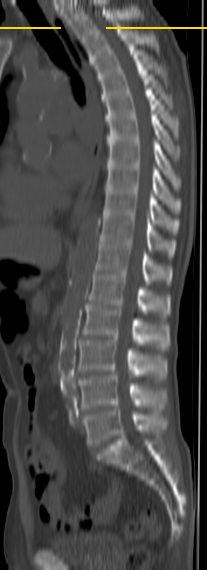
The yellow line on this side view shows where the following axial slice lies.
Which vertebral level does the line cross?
Level: T2.
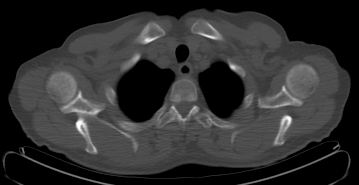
CT, axial slice, bone window.
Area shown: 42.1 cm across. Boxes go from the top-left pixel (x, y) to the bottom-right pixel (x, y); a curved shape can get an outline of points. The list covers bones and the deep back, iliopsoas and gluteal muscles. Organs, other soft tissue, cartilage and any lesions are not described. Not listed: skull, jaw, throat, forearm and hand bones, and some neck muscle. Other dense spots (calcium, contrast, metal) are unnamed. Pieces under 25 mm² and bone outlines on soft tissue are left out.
Anatomy:
- T2 vertebra: (170, 79) to (196, 102)
- Part of T3: (158, 106) to (210, 127)
- Left 1st rib: (229, 60) to (244, 76)
- Left 2nd rib: (244, 94) to (252, 108)
- Left 3rd rib: (204, 111) to (234, 128)
- Right 1st rib: (122, 54) to (138, 71)
- Right 2nd rib: (106, 87) to (115, 104)
- Right 3rd rib: outline (166, 104) (167, 108) (156, 122) (138, 131) (130, 130) (121, 124) (121, 122) (146, 123) (153, 119) (156, 113)
- Left clavicle: (192, 21) to (223, 40)
- Right clavicle: (135, 23) to (164, 44)
- Left humerus: (284, 64) to (317, 100)
- Right humerus: (47, 71) to (79, 104)
- Left scapula: outline (283, 85) (303, 102) (285, 108) (292, 123) (283, 142) (274, 144) (280, 112) (261, 107) (257, 97) (273, 95)
- Right scapula: outline (79, 91) (87, 99) (104, 103) (104, 107) (88, 123) (90, 137) (96, 149) (94, 153) (86, 149) (85, 140) (75, 127) (77, 116) (59, 108) (59, 105) (71, 101) and (120, 131) to (137, 148)
- Left deep back muscles: (187, 122) to (209, 143)
- Right deep back muscles: (156, 122) to (180, 146)